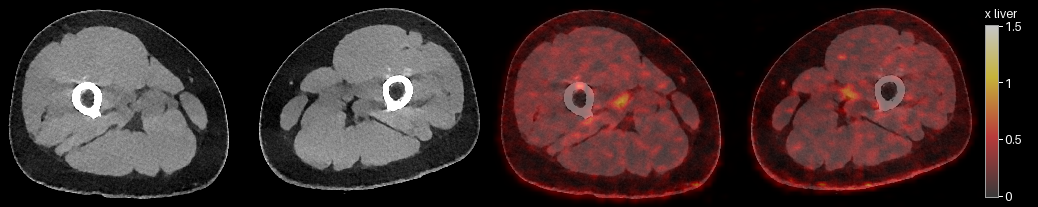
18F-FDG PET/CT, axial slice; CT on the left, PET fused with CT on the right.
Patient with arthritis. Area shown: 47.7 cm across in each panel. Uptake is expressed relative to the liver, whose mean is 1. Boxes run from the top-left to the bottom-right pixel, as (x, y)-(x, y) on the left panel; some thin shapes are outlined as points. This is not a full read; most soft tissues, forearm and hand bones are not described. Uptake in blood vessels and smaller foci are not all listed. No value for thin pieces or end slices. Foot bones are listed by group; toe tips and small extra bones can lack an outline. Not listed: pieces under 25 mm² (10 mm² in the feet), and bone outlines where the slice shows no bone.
Thighs.
| Structure | Location | Uptake |
|---|---|---|
| left femur | (382, 73)-(413, 110) | mean uptake 0.1 times the liver's |
| right femur | (72, 81)-(101, 118) | mean uptake 0.2 times the liver's |